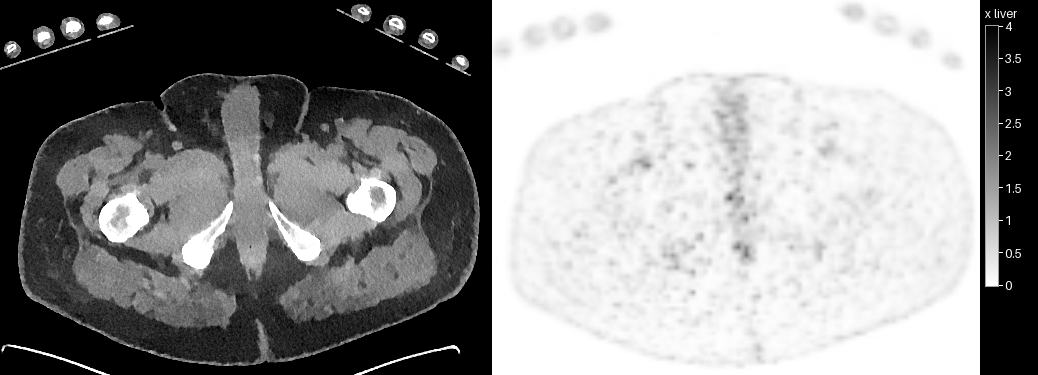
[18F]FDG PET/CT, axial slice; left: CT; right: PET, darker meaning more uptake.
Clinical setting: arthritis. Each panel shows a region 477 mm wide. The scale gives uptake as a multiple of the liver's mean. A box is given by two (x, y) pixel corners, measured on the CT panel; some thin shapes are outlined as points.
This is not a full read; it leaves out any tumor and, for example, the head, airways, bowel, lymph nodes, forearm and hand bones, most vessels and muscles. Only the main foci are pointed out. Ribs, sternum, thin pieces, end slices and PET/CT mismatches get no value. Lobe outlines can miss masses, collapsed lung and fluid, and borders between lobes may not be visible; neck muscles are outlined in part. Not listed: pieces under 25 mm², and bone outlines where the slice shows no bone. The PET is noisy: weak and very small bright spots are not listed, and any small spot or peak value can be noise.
The slice passes through the pelvis.
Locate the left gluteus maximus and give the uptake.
At (288, 230)-(429, 319); about 0.2 x liver.
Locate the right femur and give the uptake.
At (99, 192)-(148, 241); about 0.3 x liver.
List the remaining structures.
Right iliopsoas muscle: (125, 181)-(142, 194)
Left ischiopubic ramus and ischium: outline (271, 203) (289, 223) (317, 238) (320, 250) (316, 256) (303, 260) (295, 254) (274, 221); about 0.4 x liver
Left femur: (347, 175)-(396, 221); about 0.4 x liver
Right gluteus maximus: (80, 247)-(232, 323); about 0.2 x liver
Right ischiopubic ramus and ischium: outline (229, 203) (230, 216) (207, 265) (197, 270) (186, 264) (183, 246) (195, 235) (207, 231); about 0.4 x liver